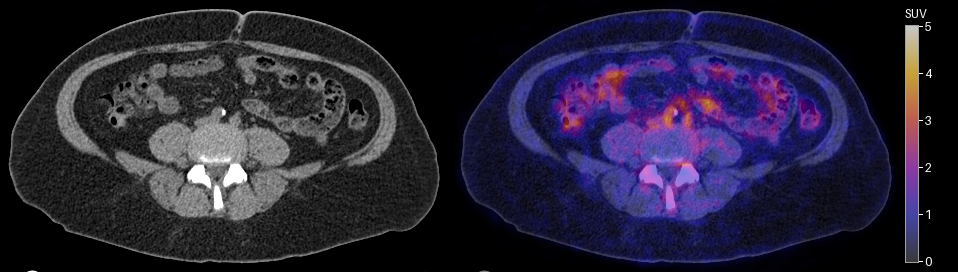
[18F]FDG PET/CT, transverse slice; left: CT; right: fused PET/CT.
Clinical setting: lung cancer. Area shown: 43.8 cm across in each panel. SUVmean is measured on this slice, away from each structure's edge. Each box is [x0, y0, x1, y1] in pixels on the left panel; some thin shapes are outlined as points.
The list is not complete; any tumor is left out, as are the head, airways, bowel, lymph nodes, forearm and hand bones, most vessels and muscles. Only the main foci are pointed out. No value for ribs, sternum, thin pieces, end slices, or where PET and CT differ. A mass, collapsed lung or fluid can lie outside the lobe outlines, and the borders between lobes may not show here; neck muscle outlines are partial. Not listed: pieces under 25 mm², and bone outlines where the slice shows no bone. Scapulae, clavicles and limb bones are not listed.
Abdomen.
[{"structure": "left iliac artery", "location": "[229, 114, 240, 125]"}, {"structure": "right iliac artery", "location": "[210, 106, 225, 119]"}, {"structure": "left iliac vein", "location": "[210, 119, 218, 124]"}, {"structure": "right iliac vein", "location": "[196, 117, 209, 125]"}, {"structure": "left deep back muscles", "location": "[227, 174, 285, 218]", "uptake": "SUVmean about 1.0"}, {"structure": "right deep back muscles", "location": "[150, 174, 211, 215]", "uptake": "SUVmean about 0.9"}, {"structure": "left psoas", "location": "[247, 128, 286, 164]", "uptake": "SUVmean about 1.2"}, {"structure": "right psoas", "location": "[152, 122, 189, 161]", "uptake": "SUVmean about 1.3"}, {"structure": "vertebrae (parts of two levels)", "location": "[201, 157, 229, 161] and [229, 163, 246, 179] and [187, 165, 203, 178] and [192, 173, 209, 185] and [224, 173, 242, 185] and [215, 186, 222, 207]"}]